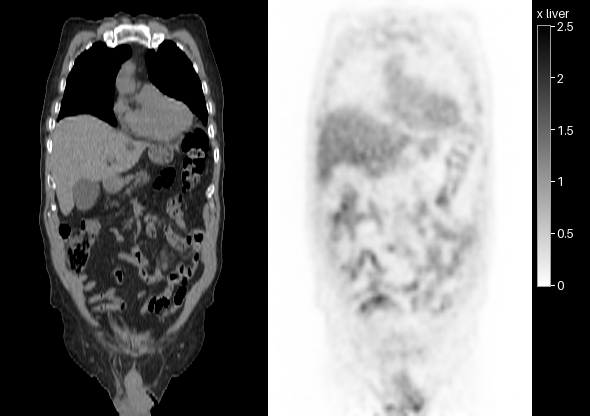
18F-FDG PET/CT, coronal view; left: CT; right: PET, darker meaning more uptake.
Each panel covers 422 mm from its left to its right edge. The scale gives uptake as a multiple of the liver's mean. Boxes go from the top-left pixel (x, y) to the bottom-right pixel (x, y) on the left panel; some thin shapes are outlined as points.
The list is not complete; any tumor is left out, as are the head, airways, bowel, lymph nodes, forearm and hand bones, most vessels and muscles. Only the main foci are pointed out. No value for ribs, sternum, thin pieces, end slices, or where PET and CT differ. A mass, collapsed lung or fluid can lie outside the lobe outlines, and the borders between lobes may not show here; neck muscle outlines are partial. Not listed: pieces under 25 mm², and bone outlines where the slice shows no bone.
The plane lies in the front part of the trunk.
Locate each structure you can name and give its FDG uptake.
Gallbladder, (73, 178) to (99, 209), mean uptake 0.7 times the liver's. Liver, (52, 116) to (150, 215), here 0.9 times the whole liver's mean. Right middle lobe, (59, 91) to (116, 124), mean uptake 0.3 times the liver's. Left upper lobe, (146, 41) to (207, 124), mean uptake 0.2 times the liver's. Right upper lobe (65, 44) to (130, 93): mean uptake 0.2 times the liver's. Pancreas at (125, 172) to (149, 193). Stomach, (148, 144) to (173, 165) and (103, 175) to (132, 193), mean uptake 0.5 times the liver's. Myocardium at outline (164, 97) (173, 97) (174, 100) (184, 103) (192, 116) (190, 127) (184, 133) (180, 133) (179, 137) (167, 137) (167, 134) (161, 133) (154, 124) (153, 109). Right atrium, (112, 97) to (127, 121), mean uptake 0.6 times the liver's. Left ventricle (161, 103) to (187, 130): mean uptake 0.8 times the liver's. Right ventricle (125, 88) to (170, 140): mean uptake 0.6 times the liver's. The aorta is at (117, 63) to (133, 93), mean uptake 0.7 times the liver's. The pulmonary artery is at (142, 84) to (153, 90). Sternum at (114, 25) to (150, 46). Right ribs: (87, 44) to (91, 49) and (69, 63) to (73, 71) and (61, 81) to (65, 90) and (55, 103) to (59, 112) and (49, 119) to (54, 127) and (48, 141) to (51, 152) and (48, 175) to (54, 187). The left ribs are at (177, 44) to (182, 49) and (194, 63) to (197, 71) and (202, 81) to (207, 93) and (207, 103) to (211, 112) and (208, 125) to (213, 137) and (214, 150) to (218, 162) and (208, 185) to (213, 193).